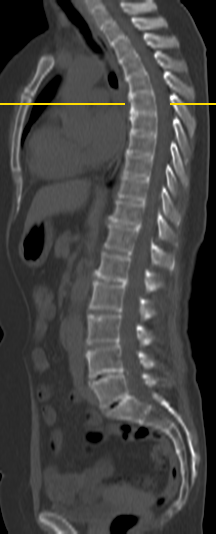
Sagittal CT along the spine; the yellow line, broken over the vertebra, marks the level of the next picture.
The slice is at T6.
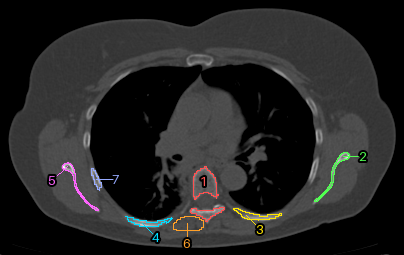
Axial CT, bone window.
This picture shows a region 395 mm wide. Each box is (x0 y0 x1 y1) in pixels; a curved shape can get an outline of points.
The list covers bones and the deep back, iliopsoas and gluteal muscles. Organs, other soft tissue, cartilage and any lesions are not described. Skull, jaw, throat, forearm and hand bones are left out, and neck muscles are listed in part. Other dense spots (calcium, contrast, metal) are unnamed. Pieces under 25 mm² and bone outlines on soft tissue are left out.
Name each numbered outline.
1: T6 vertebra
2: left scapula
3: left 7th rib
4: right 7th rib
5: right scapula
6: right deep back muscles
7: right 6th rib
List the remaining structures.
Left 3rd rib: (273 68 293 84)
Left 4th rib: (307 97 316 115)
Left 5th rib: (316 130 321 144)
Left 6th rib: (308 159 318 184)
Right 3rd rib: (110 71 129 87)
Right 4th rib: (87 105 95 119)
Right 5th rib: (83 133 89 149)
Sternum: (186 54 212 65)
Left deep back muscles: (211 213 244 230)